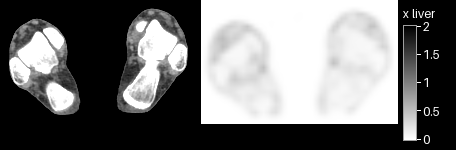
FDG PET/CT, axial slice; CT on the left, PET in inverted gray scale on the right.
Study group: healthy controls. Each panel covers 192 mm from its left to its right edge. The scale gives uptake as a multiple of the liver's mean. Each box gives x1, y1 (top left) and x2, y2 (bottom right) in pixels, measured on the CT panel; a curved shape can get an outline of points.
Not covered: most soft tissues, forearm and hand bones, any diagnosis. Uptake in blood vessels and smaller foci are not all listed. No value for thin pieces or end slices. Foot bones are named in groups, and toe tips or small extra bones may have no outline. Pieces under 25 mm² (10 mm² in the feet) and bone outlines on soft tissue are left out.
Ankle or foot level.
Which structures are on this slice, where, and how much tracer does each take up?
Anatomy and uptake:
- Left fibula: x1=167 y1=44 x2=186 y2=70; mean uptake 0.1 times the liver's
- Right fibula: x1=10 y1=57 x2=31 y2=83; mean uptake 0.1 times the liver's
- Left tibia: x1=135 y1=21 x2=147 y2=34
- Right tibia: x1=42 y1=27 x2=62 y2=49; mean uptake 0.2 times the liver's
- Left tarsal bones: x1=124 y1=20 x2=177 y2=108; mean uptake 0.1 times the liver's
- Right tarsal bones: x1=17 y1=31 x2=56 y2=75 and x1=46 y1=81 x2=73 y2=110; mean uptake 0.1 times the liver's